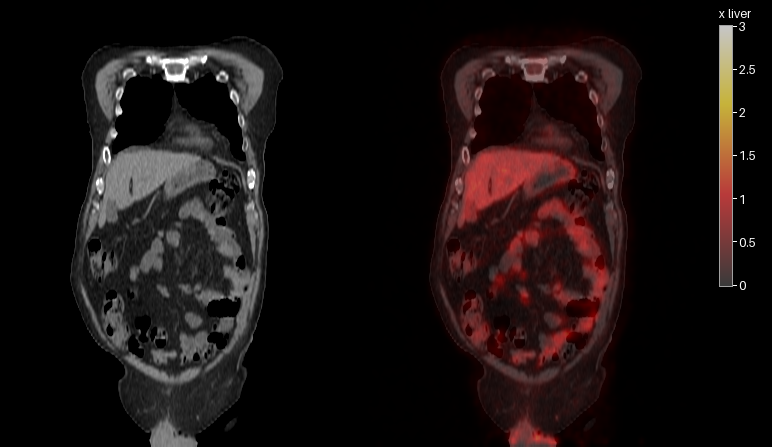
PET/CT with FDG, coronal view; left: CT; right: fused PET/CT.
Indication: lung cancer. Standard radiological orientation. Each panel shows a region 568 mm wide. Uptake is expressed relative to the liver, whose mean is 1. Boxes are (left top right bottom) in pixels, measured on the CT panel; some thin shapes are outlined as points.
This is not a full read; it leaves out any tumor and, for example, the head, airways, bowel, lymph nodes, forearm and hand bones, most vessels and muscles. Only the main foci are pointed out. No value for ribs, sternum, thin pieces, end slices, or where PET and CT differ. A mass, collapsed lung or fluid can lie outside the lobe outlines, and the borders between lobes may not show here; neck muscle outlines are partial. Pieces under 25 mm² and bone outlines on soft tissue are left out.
The plane lies in the front part of the trunk.
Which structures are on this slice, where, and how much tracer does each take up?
| Structure | Location | Uptake |
|---|---|---|
| gallbladder | (107 200 117 224) | mean uptake 0.8 times the liver's |
| liver | (98 150 199 227) | here 0.9 times the whole liver's mean |
| right middle lobe | (112 109 166 152) | mean uptake 0.1 times the liver's |
| left upper lobe | (176 75 244 158) | mean uptake 0.2 times the liver's |
| right upper lobe | (121 78 170 112) | mean uptake 0.1 times the liver's |
| stomach | (164 159 215 196) | mean uptake 0.4 times the liver's |
| right ventricle | (189 128 209 146) | - |
| sternum | (163 59 186 80) | - |
| right ribs | (124 69 132 77) and (116 88 122 99) and (111 131 114 137) and (104 147 109 162) and (97 178 102 183) | - |
| left ribs | (219 72 227 80) and (230 91 238 102) and (238 116 244 124) and (248 169 254 177) | - |